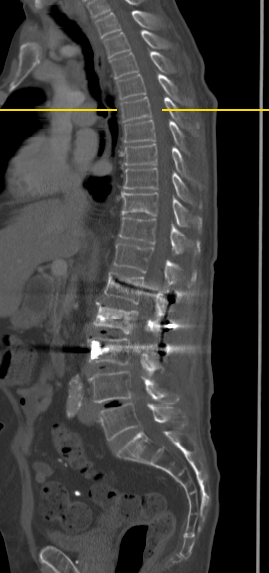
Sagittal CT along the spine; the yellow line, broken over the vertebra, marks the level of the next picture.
The line runs through the body of T6.
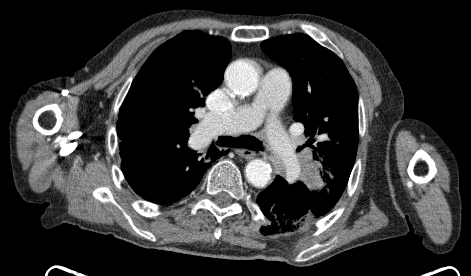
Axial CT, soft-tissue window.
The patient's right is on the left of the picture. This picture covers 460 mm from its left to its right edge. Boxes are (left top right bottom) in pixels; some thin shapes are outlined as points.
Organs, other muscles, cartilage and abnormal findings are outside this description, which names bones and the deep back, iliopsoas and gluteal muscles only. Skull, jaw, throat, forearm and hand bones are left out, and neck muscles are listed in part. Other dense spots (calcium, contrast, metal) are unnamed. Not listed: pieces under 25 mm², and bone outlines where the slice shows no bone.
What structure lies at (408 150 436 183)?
Left humerus.
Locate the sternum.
At (231 26 268 41).
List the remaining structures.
Right rib 6: (134 201 159 216)
Part of T5: (215 228 220 238)
Left rib 3: (315 34 341 56)
Left rib 6: (315 210 340 233)
Right rib 4: (109 129 117 154)
Right humerus: (33 104 62 134)
Left rib 4: (358 100 364 136)
Right paraspinal muscles: (179 211 212 235)
T6: (207 160 243 198) and (192 200 241 221)
Right rib 5: (113 167 123 186)
Right scapula: outline 103,186 110,191 132,223 139,230 152,234 154,239 139,234 114,203 101,201 94,195 94,190
Left paraspinal muscles: (224 217 258 239)
Left rib 7: (248 196 260 218)
Right rib 3: (115 78 132 111)
Left scapula: (298 244 321 260)
Left rib 5: (348 162 359 195)